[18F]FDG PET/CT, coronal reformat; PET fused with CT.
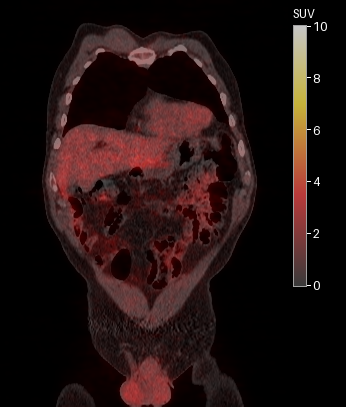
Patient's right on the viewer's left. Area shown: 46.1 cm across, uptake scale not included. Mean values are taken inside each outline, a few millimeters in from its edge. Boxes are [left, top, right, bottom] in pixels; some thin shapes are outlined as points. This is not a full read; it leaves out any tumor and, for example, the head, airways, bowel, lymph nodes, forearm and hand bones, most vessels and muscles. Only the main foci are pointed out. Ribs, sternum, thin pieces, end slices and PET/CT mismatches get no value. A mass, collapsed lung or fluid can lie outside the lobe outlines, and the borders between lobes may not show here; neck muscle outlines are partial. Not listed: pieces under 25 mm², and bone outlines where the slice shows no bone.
The plane lies in the front part of the trunk.
Structures:
- Gallbladder: [61, 184, 74, 194]
- Liver: [56, 124, 175, 190]; SUVmean 2.2
- Right middle lobe: [65, 96, 134, 130]; SUVmean 0.4, well below the liver
- Left upper lobe: [147, 53, 227, 121]; SUVmean 0.3, well below the liver
- Right upper lobe: [72, 53, 145, 100]; SUVmean 0.4, well below the liver
- Stomach: [129, 139, 201, 179]; SUVmean 0.9, below the liver
- Myocardium: [176, 101, 212, 128]; SUVmean 1.7, below the liver
- Left ventricle: [185, 107, 206, 123]; SUVmean 2.1, similar to the liver
- Right ventricle: [141, 96, 199, 138]; SUVmean 1.4, below the liver
- Sternum: [129, 47, 153, 65]
- Right ribs: [96, 49, 103, 53] and [84, 62, 90, 68] and [73, 77, 79, 83] and [65, 94, 70, 104] and [61, 114, 66, 127] and [54, 139, 59, 147] and [49, 173, 56, 188]
- Left ribs: [170, 45, 184, 55] and [194, 60, 201, 67] and [207, 75, 214, 83] and [220, 94, 224, 104] and [228, 116, 234, 127] and [239, 141, 243, 155]